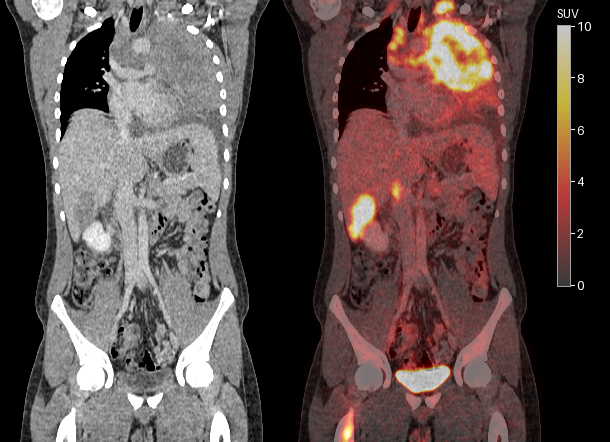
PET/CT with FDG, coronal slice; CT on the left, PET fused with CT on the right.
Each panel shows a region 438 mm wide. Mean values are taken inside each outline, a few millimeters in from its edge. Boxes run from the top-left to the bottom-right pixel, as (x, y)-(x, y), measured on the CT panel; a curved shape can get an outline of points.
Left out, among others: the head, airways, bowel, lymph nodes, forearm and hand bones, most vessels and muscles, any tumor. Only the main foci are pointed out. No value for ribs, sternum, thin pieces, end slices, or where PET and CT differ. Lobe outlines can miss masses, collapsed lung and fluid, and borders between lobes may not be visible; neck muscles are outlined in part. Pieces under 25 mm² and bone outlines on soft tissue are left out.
The plane lies in the middle of the trunk.
On this slice:
- Left adrenal gland: (149, 176)-(159, 196)
- Urinary bladder: (118, 369)-(170, 389); peak above SUV 10, the top of the scale
- Right kidney: (82, 221)-(110, 252)
- Liver: (59, 118)-(188, 241); SUVmean 2.0
- Right lower lobe: outline (102, 99) (106, 99) (106, 106) (108, 107) (106, 111) (97, 108) (74, 109) (68, 114) (66, 126) (60, 136) (60, 110) (67, 109) (70, 105) (81, 101) (96, 103)
- Right middle lobe: (60, 77)-(108, 109); SUVmean 0.5
- Right upper lobe: (62, 19)-(113, 81); SUVmean 0.4
- Pancreas: (160, 176)-(195, 194); SUVmean 1.8
- Spleen: (187, 125)-(221, 199); SUVmean 2.4
- Stomach: (154, 140)-(190, 175); SUVmean 1.7
- Left thyroid lobe: (146, 0)-(151, 3)
- Right thyroid lobe: (128, 0)-(133, 5)
- Myocardium: (142, 92)-(178, 126); SUVmean 2.5
- Left atrium: (120, 81)-(155, 115); SUVmean 1.7
- Right atrium: (109, 92)-(129, 119); SUVmean 1.2
- Left ventricle: (144, 97)-(166, 117); SUVmean 1.9
- Aorta: (138, 208)-(147, 265) and (132, 39)-(149, 51); SUVmean 1.9
- Left iliac artery: outline (143, 266) (148, 266) (152, 273) (164, 308) (167, 311) (170, 327) (163, 316) (157, 294)
- Right iliac artery: outline (139, 266) (141, 266) (141, 271) (131, 288) (127, 306) (120, 317) (115, 319) (123, 304) (123, 294) (133, 280)
- Left common iliac vein: (137, 273)-(146, 289)
- Left iliac vein: (170, 331)-(177, 349)
- Right iliac vein: (109, 322)-(117, 340)
- Right common iliac vein: (124, 273)-(131, 284)
- Inferior vena cava: (114, 178)-(137, 269) and (115, 112)-(130, 138); SUVmean 1.5 away from the focus
- Portal and splenic vein: (163, 172)-(189, 183) and (102, 163)-(110, 168)
- Pulmonary artery: (118, 64)-(153, 78); SUVmean 1.8
- Left gluteus medius: (220, 307)-(239, 366); SUVmean 0.8
- Right gluteus medius: (44, 315)-(59, 372); SUVmean 0.7
- Left gluteus minimus: (212, 320)-(226, 370); SUVmean 0.9
- Right gluteus minimus: (58, 324)-(73, 364); SUVmean 0.8
- Left iliopsoas: (161, 270)-(217, 345) and (208, 395)-(212, 404); SUVmean 0.9
- Right iliopsoas: (67, 277)-(118, 349) and (76, 401)-(80, 405); SUVmean 1.0
- Left ilium and acetabulum: outline (225, 287) (232, 294) (233, 301) (222, 313) (214, 328) (207, 352) (208, 359) (197, 360) (190, 364) (188, 368) (184, 368) (181, 371) (183, 385) (180, 385) (176, 379) (175, 369) (182, 350) (199, 336) (214, 316); SUVmean 1.6
- Left pubic bone: (147, 393)-(161, 407); SUVmean 2.0
- Right ilium and acetabulum: outline (56, 294) (61, 298) (63, 308) (73, 325) (90, 343) (106, 354) (113, 371) (113, 383) (109, 387) (105, 387) (107, 381) (105, 374) (103, 375) (100, 370) (92, 366) (82, 366) (79, 362) (79, 354) (74, 347) (67, 326) (64, 325) (51, 308) (51, 303); SUVmean 1.5
- Right pubic bone: (128, 393)-(141, 409); SUVmean 1.5
- Left clavicle: (182, 4)-(191, 14); SUVmean 0.7
- Right clavicle: (85, 6)-(95, 16); SUVmean 0.7
- Left femur: (186, 361)-(212, 387) and (210, 410)-(229, 441); SUVmean 0.6
- Right femur: (76, 365)-(103, 390) and (56, 406)-(75, 441); SUVmean 0.4 outside the focus
- Right humerus: (32, 0)-(61, 20); SUVmean 0.6
- Right ribs: (88, 24)-(100, 31) and (69, 41)-(75, 50) and (60, 58)-(66, 65) and (58, 75)-(61, 81) and (55, 94)-(59, 100) and (55, 109)-(59, 117) and (56, 129)-(59, 139) and (53, 159)-(57, 168) and (55, 184)-(59, 192) and (60, 212)-(63, 220)
- Left ribs: (187, 26)-(197, 33) and (206, 39)-(212, 48) and (213, 56)-(217, 63) and (217, 73)-(221, 81) and (220, 90)-(225, 98) and (220, 105)-(225, 115) and (223, 125)-(226, 136) and (224, 148)-(228, 160) and (224, 178)-(227, 188) and (217, 210)-(219, 216)
Increased uptake in the chest, left of the midline covers (109, 0)-(219, 111) (peak above SUV 10, the top of the scale). A focus of increased uptake lies in the right femur, at (63, 414)-(74, 441); peak SUV 9.9 in this picture. Focal uptake at the edge of the inferior vena cava, at (112, 180)-(122, 199): peak SUV 8.2 in this picture. There is a focus of increased uptake in the lower neck, right of the midline (peak SUV 3.3 in this picture), at (109, 4)-(116, 12).
There is also increased uptake at (70, 193)-(97, 239) (peak above SUV 10, the top of the scale).